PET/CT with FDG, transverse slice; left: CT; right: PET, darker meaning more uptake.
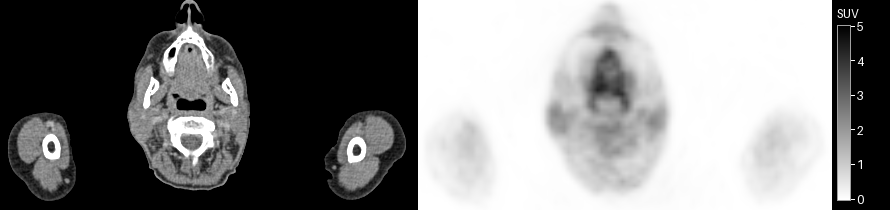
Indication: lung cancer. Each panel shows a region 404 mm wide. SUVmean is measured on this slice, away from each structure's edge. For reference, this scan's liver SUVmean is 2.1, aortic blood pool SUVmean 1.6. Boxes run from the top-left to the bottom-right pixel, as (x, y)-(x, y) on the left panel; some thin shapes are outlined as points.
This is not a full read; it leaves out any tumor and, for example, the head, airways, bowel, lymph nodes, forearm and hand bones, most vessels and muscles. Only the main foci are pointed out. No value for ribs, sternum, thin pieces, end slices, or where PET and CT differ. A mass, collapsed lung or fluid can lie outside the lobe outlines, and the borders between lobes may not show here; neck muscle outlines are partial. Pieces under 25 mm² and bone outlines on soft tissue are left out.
Level of the upper cervical spine.
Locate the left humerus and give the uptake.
At (347, 137)-(365, 163); mean SUV 0.8.
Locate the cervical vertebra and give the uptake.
At (169, 116)-(214, 155); mean SUV 2.1.
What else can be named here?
Right humerus: (43, 134)-(60, 159); mean SUV 1.0
An area of increased uptake lies at the level of the upper neck, near the midline, in front of the spine, covering (171, 50)-(210, 108); SUV up to 4.3 here.